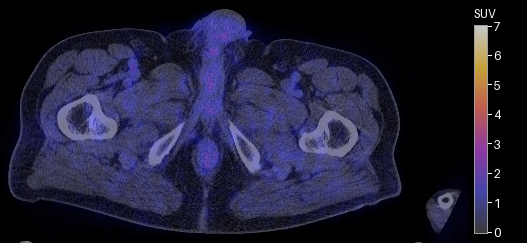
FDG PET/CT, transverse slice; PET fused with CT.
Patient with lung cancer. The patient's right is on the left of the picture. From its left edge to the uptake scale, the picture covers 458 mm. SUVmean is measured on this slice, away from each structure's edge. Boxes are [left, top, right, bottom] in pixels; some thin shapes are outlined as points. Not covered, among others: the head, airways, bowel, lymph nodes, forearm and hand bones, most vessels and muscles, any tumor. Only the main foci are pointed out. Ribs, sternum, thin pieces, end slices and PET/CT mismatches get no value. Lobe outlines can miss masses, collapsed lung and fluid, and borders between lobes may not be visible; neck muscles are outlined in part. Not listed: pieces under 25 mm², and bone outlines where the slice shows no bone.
Pelvis.
Left gluteus maximus, [232, 169, 372, 217], SUVmean 0.7. Right gluteus maximus, [43, 148, 179, 211], SUVmean 0.5. Left inferior pubic (ischiopubic) ramus and ischium, [228, 120, 259, 171], SUVmean 0.7. The right inferior pubic (ischiopubic) ramus and ischium are at [148, 123, 182, 165], SUVmean 0.8. Left femur [299, 111, 357, 157]: SUVmean 0.5. Right femur, [57, 94, 116, 141], SUVmean 0.7.